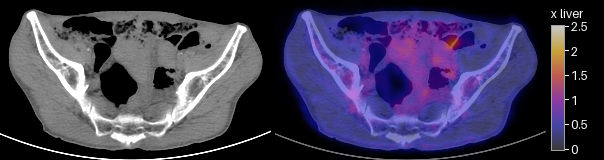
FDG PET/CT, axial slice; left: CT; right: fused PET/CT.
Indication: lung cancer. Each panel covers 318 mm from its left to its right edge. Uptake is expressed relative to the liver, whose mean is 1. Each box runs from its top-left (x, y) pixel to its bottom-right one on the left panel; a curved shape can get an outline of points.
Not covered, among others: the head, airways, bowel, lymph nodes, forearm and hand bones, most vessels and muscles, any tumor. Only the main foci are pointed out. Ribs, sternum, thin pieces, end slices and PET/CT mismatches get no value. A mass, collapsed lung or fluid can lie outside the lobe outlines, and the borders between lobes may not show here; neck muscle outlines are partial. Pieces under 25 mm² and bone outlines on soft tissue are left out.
Pelvic level.
| Structure | Location | Uptake |
|---|---|---|
| left iliac artery | (174, 52) to (180, 59) | - |
| right external iliac artery | (86, 46) to (90, 52) | - |
| left external iliac vein | (174, 62) to (181, 69) | - |
| right external iliac vein | (88, 53) to (92, 62) | - |
| left gluteus maximus | (165, 106) to (228, 143) | mean uptake 0.3 times the liver's |
| right gluteus maximus | (35, 94) to (95, 142) | mean uptake 0.4 times the liver's |
| left gluteus medius | outline (251, 46) (258, 57) (254, 74) (227, 99) (198, 113) (198, 108) (210, 94) (241, 66) | mean uptake 0.3 times the liver's |
| right gluteus medius | outline (19, 33) (23, 37) (25, 52) (32, 65) (66, 95) (67, 103) (30, 86) (16, 73) (12, 63) (12, 44) | mean uptake 0.3 times the liver's |
| left gluteus minimus | outline (243, 36) (247, 37) (249, 44) (242, 63) (227, 79) (211, 89) (211, 85) (232, 64) | - |
| right gluteus minimus | outline (26, 24) (29, 26) (36, 51) (58, 82) (42, 72) (29, 56) (24, 44) | - |
| left iliopsoas | outline (229, 32) (230, 39) (219, 57) (209, 66) (189, 71) (179, 62) (178, 57) (184, 51) (206, 52) (215, 48) | mean uptake 0.3 times the liver's |
| right iliopsoas | (45, 26) to (88, 63) | mean uptake 0.5 times the liver's |
| left ilium | outline (238, 25) (245, 27) (245, 31) (238, 41) (229, 67) (186, 114) (177, 121) (172, 121) (171, 114) (179, 100) (177, 93) (186, 75) (214, 64) (225, 51) | mean uptake 0.6 times the liver's |
| right ilium | outline (32, 11) (54, 50) (82, 67) (84, 83) (87, 85) (85, 98) (90, 104) (88, 112) (82, 110) (41, 56) (31, 22) (26, 16) | mean uptake 0.7 times the liver's |
| sacrum | (90, 107) to (171, 143) | mean uptake 0.4 times the liver's |